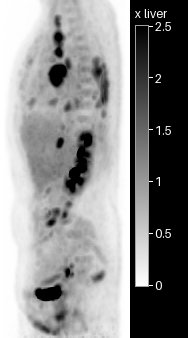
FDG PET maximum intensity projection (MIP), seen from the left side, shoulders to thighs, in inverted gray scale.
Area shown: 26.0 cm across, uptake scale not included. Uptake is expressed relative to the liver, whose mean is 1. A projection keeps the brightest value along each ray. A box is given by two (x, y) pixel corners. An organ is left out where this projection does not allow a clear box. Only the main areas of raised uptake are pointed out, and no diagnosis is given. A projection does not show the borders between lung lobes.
Liver (20, 117)-(87, 198): projected value about 1.1 x the liver's mean. Urinary bladder (33, 282)-(63, 300): peak over 2.5 x liver, where the scale ends. The kidney region is at (60, 129)-(99, 200), peak over 2.5 x liver, where the scale ends.
A focus of increased uptake lies at the level of the chest, at (46, 62)-(69, 88); peak over 2.5 x liver, where the scale ends. Increased uptake at the level of the chest covers (52, 14)-(65, 58) (peak over 2.5 x liver, where the scale ends). Increased uptake at the level of the chest covers (90, 57)-(109, 105) (peak over 2.5 x liver, where the scale ends). There is a focus of increased uptake at the level of the region below the hip bones (peak uptake 2.3 times the liver's mean), at (56, 312)-(64, 320). There is a focus of increased uptake at the level of the chest (peak uptake 2.0 times the liver's mean), at (63, 102)-(72, 112). A focus of increased uptake lies at the level of the chest, at (74, 99)-(79, 108); peak uptake 1.6 times the liver's mean.
Further increased uptake at (64, 267)-(70, 278) and (47, 219)-(55, 225) (brightest of these: peak over 2.5 x liver, where the scale ends) lies outside the named organs, though on this projection it may overlap them. There is also increased uptake at (56, 137)-(64, 148) on this projection (peak over 2.5 x liver, where the scale ends).